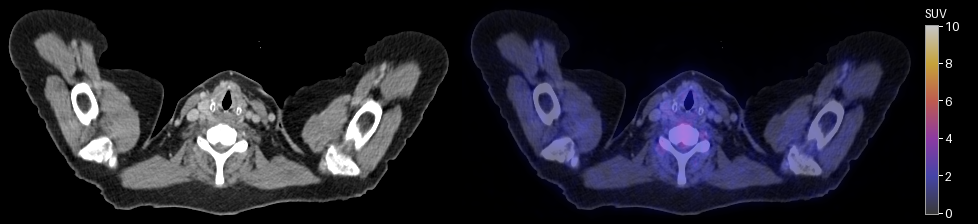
18F-FDG PET/CT, axial slice; left: CT; right: fused PET/CT.
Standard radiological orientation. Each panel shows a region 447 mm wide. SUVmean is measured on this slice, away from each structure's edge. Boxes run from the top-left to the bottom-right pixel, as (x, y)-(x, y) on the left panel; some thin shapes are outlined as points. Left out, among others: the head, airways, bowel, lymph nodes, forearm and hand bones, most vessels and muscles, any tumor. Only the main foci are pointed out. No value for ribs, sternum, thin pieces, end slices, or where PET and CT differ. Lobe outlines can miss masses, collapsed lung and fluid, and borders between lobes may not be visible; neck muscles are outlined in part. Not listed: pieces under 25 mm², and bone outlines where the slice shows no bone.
Level of the middle cervical spine.
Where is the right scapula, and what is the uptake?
At (79, 137)-(111, 163); SUVmean 1.1.
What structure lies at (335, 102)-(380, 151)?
Left humerus, SUVmean 1.1.
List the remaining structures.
Right humerus: (72, 83)-(98, 126); SUVmean 1.0
Right clavicle: (108, 152)-(116, 166)
Left deep back muscles (part): (226, 156)-(248, 178); SUVmean 1.6
Left scapula: (326, 146)-(359, 175); SUVmean 1.0
Cervical vertebrae (parts of two levels): (211, 125)-(235, 140) and (208, 130)-(218, 143) and (220, 134)-(235, 144) and outline (199, 136) (219, 154) (227, 153) (239, 142) (247, 142) (244, 150) (234, 150) (225, 157) (221, 167) (222, 183) (216, 183) (216, 159) (207, 149) (199, 146) (197, 143)
Right thyroid lobe: (198, 99)-(209, 115)
Right deep back muscles (part): (186, 154)-(210, 175); SUVmean 1.6
Left clavicle: (321, 161)-(326, 167)